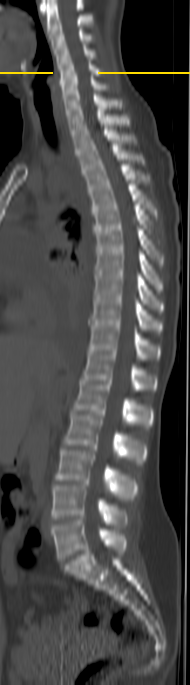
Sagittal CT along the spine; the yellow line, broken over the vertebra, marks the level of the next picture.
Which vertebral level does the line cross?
The line crosses the C5 vertebral body.
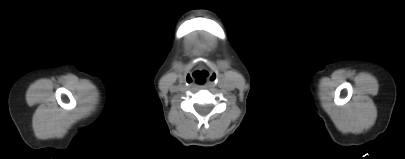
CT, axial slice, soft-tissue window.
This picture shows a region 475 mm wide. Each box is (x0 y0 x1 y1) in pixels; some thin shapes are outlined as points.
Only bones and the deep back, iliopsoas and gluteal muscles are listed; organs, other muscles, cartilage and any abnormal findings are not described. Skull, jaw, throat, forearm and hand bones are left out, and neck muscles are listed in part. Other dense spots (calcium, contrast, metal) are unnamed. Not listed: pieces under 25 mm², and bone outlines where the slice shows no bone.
[{"structure": "C5", "location": "(181 90 225 127)"}, {"structure": "left humerus", "location": "(335 82 352 104)"}, {"structure": "right humerus", "location": "(56 88 74 108)"}]